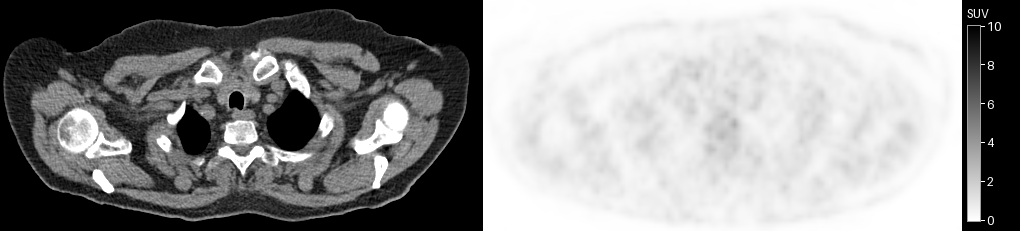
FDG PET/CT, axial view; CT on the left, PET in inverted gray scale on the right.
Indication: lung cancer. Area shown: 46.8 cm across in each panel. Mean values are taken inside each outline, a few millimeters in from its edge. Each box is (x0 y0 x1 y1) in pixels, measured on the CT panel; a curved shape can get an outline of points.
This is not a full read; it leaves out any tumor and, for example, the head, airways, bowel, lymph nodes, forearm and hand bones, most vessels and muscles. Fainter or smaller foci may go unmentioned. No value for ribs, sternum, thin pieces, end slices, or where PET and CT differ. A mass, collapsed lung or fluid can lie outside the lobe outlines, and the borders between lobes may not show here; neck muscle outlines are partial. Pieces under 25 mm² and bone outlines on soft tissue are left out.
Level of the thoracic inlet.
[{"structure": "upper lobe of the left lung", "location": "(269 92 317 150)", "uptake": "mean SUV 0.6"}, {"structure": "upper lobe of the right lung", "location": "(178 112 208 151)", "uptake": "mean SUV 0.7"}, {"structure": "left lobe of the thyroid", "location": "(237 81 259 102)"}, {"structure": "right lobe of the thyroid", "location": "(216 81 236 104)"}, {"structure": "left paraspinal muscles", "location": "(249 161 279 188)", "uptake": "mean SUV 1.0"}, {"structure": "right paraspinal muscles", "location": "(204 160 236 187)", "uptake": "mean SUV 1.0"}, {"structure": "left clavicle", "location": "(253 55 279 80)", "uptake": "mean SUV 1.3"}, {"structure": "right clavicle", "location": "(192 61 222 82)", "uptake": "mean SUV 1.6"}, {"structure": "left humerus", "location": "(380 102 408 132)", "uptake": "mean SUV 0.8"}, {"structure": "right humerus", "location": "(57 109 99 152)", "uptake": "mean SUV 0.5"}, {"structure": "left scapula", "location": "outline 378,119 400,132 401,137 380,149 387,166 379,185 373,187 373,159 359,154 353,143 356,139 371,136", "uptake": "mean SUV 1.0"}, {"structure": "right scapula", "location": "(83 132 130 157) and (93 169 113 192)", "uptake": "mean SUV 1.0"}, {"structure": "sternum", "location": "(249 51 264 65)"}, {"structure": "vertebrae (parts of two levels)", "location": "(224 120 257 144) and outline 223,148 226,151 233,151 238,157 245,157 252,151 260,149 263,151 251,160 243,173 230,157 220,154 220,149 and (263 152 277 165)", "uptake": "mean SUV 2.1"}, {"structure": "right ribs", "location": "(167 103 183 124) and (158 137 170 151)"}, {"structure": "left ribs", "location": "(286 63 308 97) and (320 117 331 136) and (270 148 308 160)"}]